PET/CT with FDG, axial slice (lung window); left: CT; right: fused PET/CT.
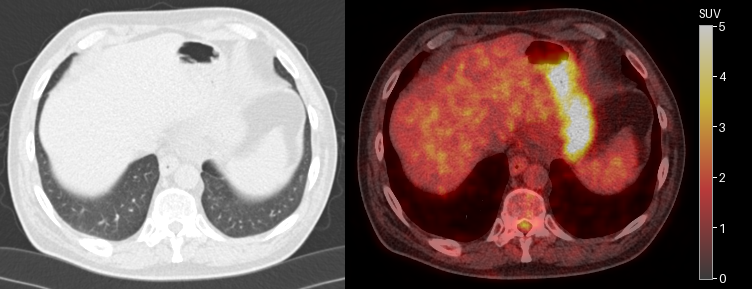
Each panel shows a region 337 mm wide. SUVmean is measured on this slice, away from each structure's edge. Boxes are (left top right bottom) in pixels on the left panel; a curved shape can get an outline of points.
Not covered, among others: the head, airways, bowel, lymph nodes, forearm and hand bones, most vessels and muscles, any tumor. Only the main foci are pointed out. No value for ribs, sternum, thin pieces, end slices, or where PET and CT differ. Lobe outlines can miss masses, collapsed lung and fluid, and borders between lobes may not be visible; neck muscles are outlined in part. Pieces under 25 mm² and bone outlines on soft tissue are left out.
Level of the lung bases and upper abdomen.
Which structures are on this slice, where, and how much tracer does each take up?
Liver, (40 33 210 193), SUVmean 1.9. Left lower lobe outline 307,114 312,156 303,196 296,209 276,226 255,235 228,236 220,232 208,219 200,201 202,163 210,160 240,196 256,200 272,196 287,186 304,155: SUVmean 0.6, well below the liver. Right lower lobe, outline 46,87 50,89 39,113 38,138 50,172 60,187 76,196 102,196 119,181 134,160 155,154 159,175 146,218 127,238 114,241 79,232 60,218 46,196 34,147 37,107, SUVmean 0.5, well below the liver. Right middle lobe at (46 54 73 87). The left upper lobe is at (273 57 293 84). Spleen, (228 127 289 193), SUVmean 1.9, similar to the liver. Stomach (174 39 246 158): SUVmean 4.0; in or next to it: peak above SUV 5, the top of the scale. The aorta is at (174 163 199 187), SUVmean 1.4, below the liver. Inferior vena cava (133 133 156 152): SUVmean 1.1, below the liver. Left deep back muscles (182 242 241 263): SUVmean 0.8. Right deep back muscles (119 244 172 264): SUVmean 0.9. Vertebrae (parts of two levels), (147 188 206 246) and (171 240 181 261), SUVmean 1.7. Right ribs: (34 70 50 96) and (26 131 33 158) and (34 185 58 224) and (137 219 154 240) and (79 239 110 255). Left ribs: (277 50 296 76) and (308 105 316 127) and (310 157 318 187) and (267 214 298 238) and (196 215 224 239).